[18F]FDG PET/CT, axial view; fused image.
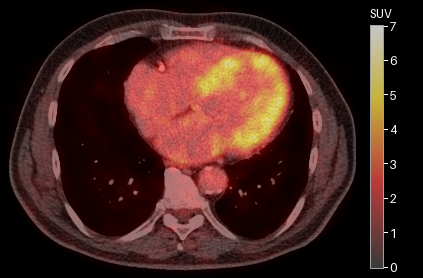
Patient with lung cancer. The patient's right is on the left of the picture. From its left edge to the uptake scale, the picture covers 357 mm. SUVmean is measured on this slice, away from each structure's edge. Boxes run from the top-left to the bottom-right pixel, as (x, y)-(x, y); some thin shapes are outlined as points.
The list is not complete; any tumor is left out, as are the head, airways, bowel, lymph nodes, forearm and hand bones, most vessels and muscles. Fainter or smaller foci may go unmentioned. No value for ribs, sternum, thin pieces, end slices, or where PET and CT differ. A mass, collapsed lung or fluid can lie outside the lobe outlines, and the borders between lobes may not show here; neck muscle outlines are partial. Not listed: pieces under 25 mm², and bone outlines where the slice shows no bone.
The slice passes through the chest.
The lower lobe of the left lung is at (217, 116)-(311, 237), mean SUV 0.5. Lower lobe of the right lung (55, 95)-(163, 236): mean SUV 0.5. Middle lobe of the right lung, (60, 38)-(154, 108), mean SUV 0.5. Upper lobe of the left lung at (290, 70)-(309, 119). Heart muscle outline (252, 53) (268, 56) (285, 73) (289, 87) (288, 109) (279, 128) (266, 142) (242, 154) (230, 154) (224, 146) (256, 133) (274, 114) (278, 103) (275, 76) (266, 66) (252, 65) (219, 91) (200, 95) (192, 105) (190, 96) (218, 70): mean SUV 4.2. The left atrium is at (158, 112)-(223, 160), mean SUV 2.4. Right atrium (124, 63)-(186, 134): mean SUV 2.4. Left ventricle (193, 66)-(277, 145): mean SUV 3.0. The right ventricle is at (166, 43)-(251, 97), mean SUV 2.5. Aorta (198, 167)-(226, 192): mean SUV 2.3. Left paraspinal muscles (187, 229)-(231, 254): mean SUV 0.7. Right paraspinal muscles (137, 229)-(176, 252): mean SUV 0.7. Sternum at (166, 27)-(207, 39). Vertebrae (parts of two levels): (163, 175)-(203, 208) and (166, 215)-(176, 220) and (192, 215)-(202, 220) and (164, 220)-(202, 239). The right ribs are at (95, 40)-(107, 48) and (58, 61)-(72, 82) and (49, 103)-(55, 126) and (53, 152)-(59, 179) and outline (158, 203) (162, 205) (163, 212) (148, 232) (130, 240) (119, 241) (120, 238) (147, 221) (155, 212) and (66, 204)-(89, 236). The left ribs are at (261, 43)-(269, 49) and (298, 72)-(311, 94) and (314, 112)-(320, 132) and (309, 149)-(316, 172) and (275, 200)-(303, 236) and outline (206, 203) (215, 219) (236, 239) (223, 235) (213, 226) (203, 213) (203, 206).